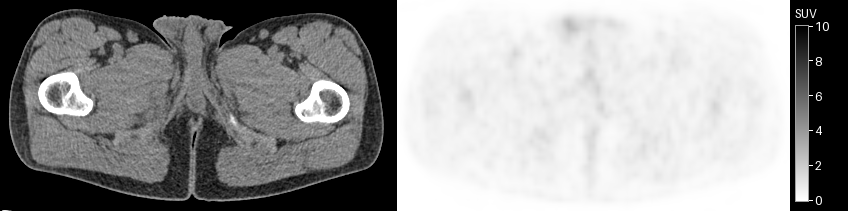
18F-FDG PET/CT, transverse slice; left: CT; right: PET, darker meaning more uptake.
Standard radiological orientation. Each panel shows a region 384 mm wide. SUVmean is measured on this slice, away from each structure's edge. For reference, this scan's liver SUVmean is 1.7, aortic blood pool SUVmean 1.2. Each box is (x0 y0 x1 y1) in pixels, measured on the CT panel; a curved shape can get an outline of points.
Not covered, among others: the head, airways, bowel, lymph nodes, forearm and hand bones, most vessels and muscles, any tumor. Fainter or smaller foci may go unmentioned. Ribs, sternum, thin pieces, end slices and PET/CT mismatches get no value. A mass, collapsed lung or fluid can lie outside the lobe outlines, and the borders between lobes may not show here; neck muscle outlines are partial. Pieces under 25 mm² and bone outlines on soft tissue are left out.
Upper thighs.
Left gluteus maximus (218 128 357 184): SUVmean 0.6. Right gluteus maximus, (32 119 166 179), SUVmean 0.5. The left femur is at (296 80 349 122), SUVmean 0.8. Right femur, (38 72 92 115), SUVmean 0.8.